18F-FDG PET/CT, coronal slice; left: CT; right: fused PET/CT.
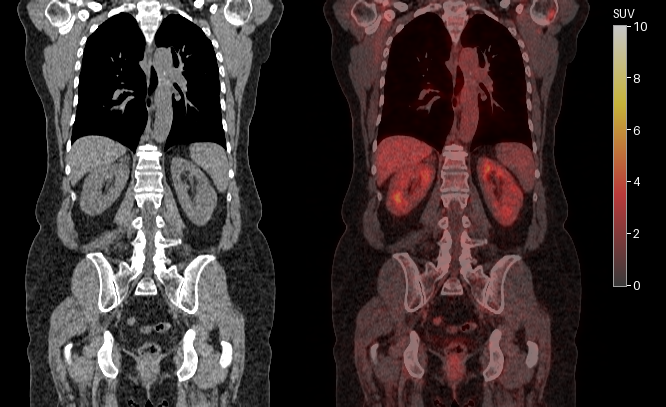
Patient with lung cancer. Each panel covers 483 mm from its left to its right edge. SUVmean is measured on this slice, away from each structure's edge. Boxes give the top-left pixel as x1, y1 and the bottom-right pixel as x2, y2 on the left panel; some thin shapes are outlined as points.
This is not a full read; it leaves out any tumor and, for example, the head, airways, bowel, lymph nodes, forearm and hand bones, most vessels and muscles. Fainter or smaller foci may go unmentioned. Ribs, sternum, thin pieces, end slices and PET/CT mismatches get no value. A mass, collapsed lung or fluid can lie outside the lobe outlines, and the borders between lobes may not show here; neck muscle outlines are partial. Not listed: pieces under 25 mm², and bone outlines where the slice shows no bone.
The plane lies in the back part of the trunk.
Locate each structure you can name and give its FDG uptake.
| Structure | Location | Uptake |
|---|---|---|
| left kidney | x1=170 y1=156 x2=216 y2=224 | SUVmean 2.4 |
| right kidney | x1=80 y1=163 x2=128 y2=215 | SUVmean 2.7 |
| liver | x1=70 y1=137 x2=125 y2=185 | SUVmean 2.6 |
| left lower lobe | x1=164 y1=88 x2=225 y2=149 | SUVmean 0.6 |
| right lower lobe | x1=72 y1=71 x2=146 y2=151 | SUVmean 0.5 |
| left upper lobe | x1=155 y1=15 x2=219 y2=93 | SUVmean 0.5 |
| right upper lobe | x1=79 y1=13 x2=143 y2=85 | SUVmean 0.5 |
| spleen | x1=189 y1=143 x2=228 y2=190 | SUVmean 1.6 |
| aorta | x1=153 y1=49 x2=172 y2=142 | SUVmean 1.9 |
| pulmonary artery | x1=168 y1=68 x2=179 y2=78 and x1=180 y1=81 x2=185 y2=87 | - |
| left gluteus maximus | x1=232 y1=315 x2=242 y2=348 | - |
| right gluteus maximus | x1=51 y1=298 x2=79 y2=353 and x1=54 y1=360 x2=62 y2=376 | SUVmean 0.7 |
| left gluteus medius | x1=199 y1=263 x2=234 y2=337 | SUVmean 0.6 |
| right gluteus medius | x1=72 y1=259 x2=97 y2=314 | SUVmean 0.6 |
| left psoas | x1=164 y1=184 x2=181 y2=232 | SUVmean 0.7 |
| right psoas | x1=116 y1=182 x2=132 y2=226 | SUVmean 0.8 |
| left ilium | x1=179 y1=255 x2=214 y2=312 | SUVmean 1.1 |
| left hip bone | x1=177 y1=328 x2=196 y2=382 | SUVmean 1.0 |
| right ilium | x1=86 y1=253 x2=116 y2=310 | SUVmean 1.0 |
| right hip bone | x1=98 y1=330 x2=116 y2=378 | SUVmean 1.0 |
| sacrum | x1=154 y1=264 x2=182 y2=305 and x1=112 y1=263 x2=141 y2=303 and x1=134 y1=279 x2=156 y2=293 | SUVmean 1.0 |
| left clavicle | x1=194 y1=0 x2=203 y2=7 | - |
| right clavicle | x1=88 y1=2 x2=100 y2=10 and x1=75 y1=0 x2=81 y2=5 | - |
| left femur | x1=219 y1=341 x2=231 y2=368 | - |
| right femur | x1=65 y1=345 x2=70 y2=361 | - |
| left humerus | x1=224 y1=0 x2=251 y2=25 | SUVmean 1.0 |
| right humerus | x1=45 y1=0 x2=70 y2=27 | SUVmean 0.7 |
| left scapula | x1=210 y1=4 x2=215 y2=12 | - |
| right scapula | outline 82,8 86,9 88,13 87,18 79,20 76,16 69,31 67,33 59,33 58,28 66,24 70,20 71,15 77,15 79,9 and x1=63 y1=0 x2=74 y2=3 | SUVmean 1.4 |
| vertebrae (parts of 10 levels) | x1=137 y1=2 x2=159 y2=16 and x1=139 y1=15 x2=158 y2=27 and x1=142 y1=28 x2=155 y2=40 and x1=138 y1=144 x2=155 y2=149 and x1=136 y1=152 x2=160 y2=168 and x1=134 y1=171 x2=162 y2=190 and x1=135 y1=193 x2=162 y2=207 and x1=156 y1=216 x2=163 y2=226 and x1=131 y1=218 x2=141 y2=228 and x1=131 y1=231 x2=144 y2=250 and x1=155 y1=231 x2=179 y2=247 and x1=131 y1=246 x2=144 y2=265 and x1=153 y1=248 x2=170 y2=267 | SUVmean 1.5 |
| right ribs | outline 123,4 130,4 133,7 125,8 124,10 120,10 119,12 116,12 115,14 108,16 108,13 111,9 119,8 and x1=90 y1=24 x2=97 y2=31 and x1=80 y1=38 x2=85 y2=44 and x1=77 y1=49 x2=82 y2=57 and x1=75 y1=62 x2=79 y2=70 and x1=74 y1=77 x2=77 y2=87 and x1=73 y1=96 x2=77 y2=106 and x1=70 y1=114 x2=74 y2=125 and x1=67 y1=141 x2=69 y2=151 and x1=65 y1=165 x2=69 y2=173 and x1=72 y1=191 x2=74 y2=200 | - |
| left ribs | x1=164 y1=6 x2=170 y2=8 and x1=179 y1=11 x2=191 y2=20 and x1=202 y1=28 x2=209 y2=35 and x1=212 y1=39 x2=217 y2=48 and x1=216 y1=53 x2=221 y2=61 and x1=219 y1=66 x2=223 y2=76 and x1=221 y1=83 x2=224 y2=93 and x1=220 y1=99 x2=224 y2=110 and x1=222 y1=120 x2=226 y2=130 and x1=227 y1=143 x2=229 y2=151 and x1=229 y1=169 x2=232 y2=177 and x1=227 y1=193 x2=229 y2=200 | - |
Increased uptake in or close to the left kidney lies at x1=179 y1=165 x2=183 y2=172; peak SUV 4.7 in this picture. Increased uptake in or close to the right kidney lies at x1=88 y1=193 x2=94 y2=202 and x1=119 y1=176 x2=121 y2=179; brightest of these: peak SUV 4.9 in this picture.